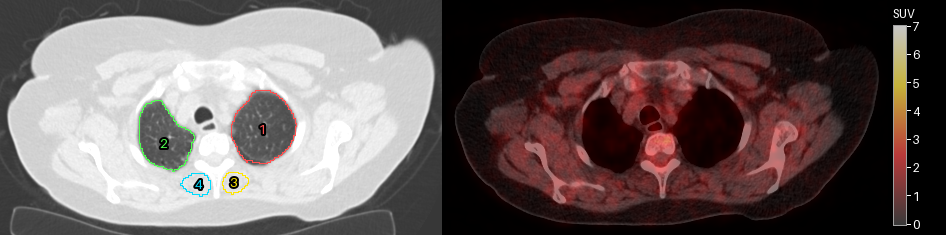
PET/CT with FDG, axial view (lung window); CT on the left, PET fused with CT on the right.
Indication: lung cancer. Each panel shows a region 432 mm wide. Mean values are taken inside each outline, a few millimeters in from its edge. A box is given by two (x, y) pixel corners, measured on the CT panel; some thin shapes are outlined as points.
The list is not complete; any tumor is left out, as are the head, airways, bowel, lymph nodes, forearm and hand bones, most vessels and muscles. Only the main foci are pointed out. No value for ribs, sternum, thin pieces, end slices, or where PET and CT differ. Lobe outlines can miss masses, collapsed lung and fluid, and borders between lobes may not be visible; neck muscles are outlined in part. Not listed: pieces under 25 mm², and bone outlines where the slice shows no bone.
The slice passes through the thoracic inlet.
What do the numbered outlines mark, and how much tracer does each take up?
1: upper lobe of the left lung, mean SUV 0.4
2: upper lobe of the right lung, mean SUV 0.5
3: left paraspinal muscles, mean SUV 1.0
4: right paraspinal muscles, mean SUV 1.0
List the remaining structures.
Lower lobe of the left lung: (248, 161)-(264, 165)
Left clavicle: (231, 78)-(245, 90)
Right clavicle: (176, 74)-(191, 89)
Left scapula: outline (334, 120) (347, 124) (351, 135) (338, 146) (338, 168) (331, 187) (323, 191) (332, 177) (330, 169) (310, 170) (322, 157) (328, 127); mean SUV 1.4
Right scapula: outline (82, 141) (96, 144) (102, 167) (111, 177) (139, 180) (156, 188) (117, 184) (113, 191) (118, 200) (109, 200) (106, 180) (93, 156) (79, 147)
Sternum: (182, 61)-(237, 79)
Vertebra: (200, 134)-(228, 154) and outline (226, 160) (232, 161) (232, 165) (220, 177) (219, 197) (215, 197) (212, 178) (205, 171) (198, 170) (195, 163) (217, 168); mean SUV 2.3
Right ribs: (135, 81)-(162, 114) and (131, 146)-(145, 165)
Left ribs: (255, 69)-(287, 100) and (292, 123)-(304, 151)